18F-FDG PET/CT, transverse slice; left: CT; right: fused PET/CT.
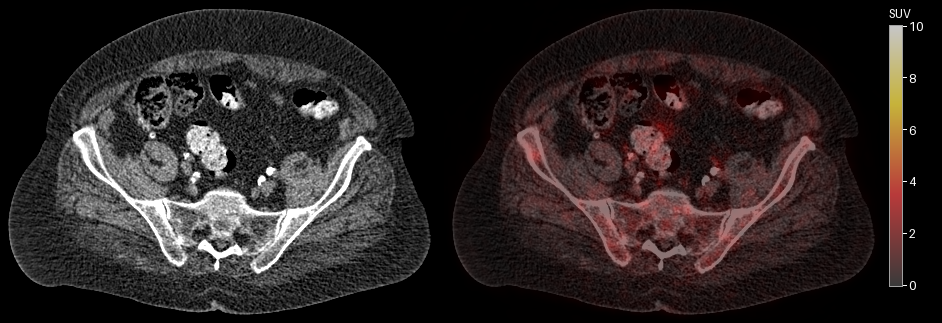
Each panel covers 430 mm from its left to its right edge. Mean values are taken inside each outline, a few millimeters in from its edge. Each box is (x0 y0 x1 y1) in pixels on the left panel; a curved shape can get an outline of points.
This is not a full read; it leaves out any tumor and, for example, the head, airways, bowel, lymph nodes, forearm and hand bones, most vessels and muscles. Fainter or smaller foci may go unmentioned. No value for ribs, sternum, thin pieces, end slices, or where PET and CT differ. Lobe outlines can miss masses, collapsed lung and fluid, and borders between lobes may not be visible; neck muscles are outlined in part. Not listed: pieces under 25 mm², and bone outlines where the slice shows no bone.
The slice passes through the pelvis.
Left iliac artery: (268 167 277 174). Right iliac artery: (183 152 191 160). Left iliac vein at (261 180 276 194). The right iliac vein is at (181 161 191 174). Left deep back muscles (224 258 248 279): SUVmean about 0.7. The right deep back muscles are at (188 252 211 273), SUVmean about 0.8. Left gluteus maximus, outline 368,234 376,235 376,242 351,259 280,282 266,280 278,266 300,252, SUVmean about 0.5. Right gluteus maximus (72 224 162 271): SUVmean about 0.4. Left gluteus medius outline 378,163 385,164 388,169 384,219 324,239 297,243 301,234 356,200 365,190 369,175: SUVmean about 0.6. Right gluteus medius, (55 167 150 234), SUVmean about 0.7. The left gluteus minimus is at outline 361,154 370,155 371,165 360,190 339,210 323,214 326,207 346,190 355,161, SUVmean about 0.7. Right gluteus minimus at outline 74,155 86,169 110,187 111,193 98,190 78,173 75,168. Left iliopsoas (280 141 353 206): SUVmean about 0.7. Right iliopsoas (100 141 176 197): SUVmean about 0.7. The left ilium is at outline 358,137 364,137 370,150 363,151 354,161 345,190 291,240 270,267 257,273 251,263 280,230 284,212 307,206 328,188, SUVmean about 1.4. Right ilium outline 89,124 93,124 100,156 111,176 138,197 165,200 165,216 185,255 180,265 172,263 163,253 158,238 143,215 119,191 89,170 74,142 75,132: SUVmean about 1.4. Sacrum (164 191 282 270): SUVmean about 1.3.